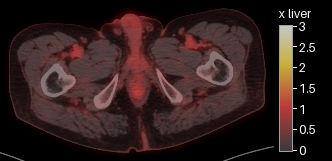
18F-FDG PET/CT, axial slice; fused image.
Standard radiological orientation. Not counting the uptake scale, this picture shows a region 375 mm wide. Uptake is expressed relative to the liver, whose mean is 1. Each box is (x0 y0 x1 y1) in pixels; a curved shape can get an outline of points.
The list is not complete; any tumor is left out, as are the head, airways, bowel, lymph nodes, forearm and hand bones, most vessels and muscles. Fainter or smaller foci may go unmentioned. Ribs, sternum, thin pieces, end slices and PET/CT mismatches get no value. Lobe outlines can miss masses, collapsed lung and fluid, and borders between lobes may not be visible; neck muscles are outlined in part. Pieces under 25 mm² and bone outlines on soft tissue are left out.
The slice passes through the pelvis.
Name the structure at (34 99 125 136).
Right gluteus maximus, about 0.2 x liver.
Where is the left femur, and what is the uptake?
At (197 51 233 85); about 0.2 x liver.
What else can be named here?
Right ischiopubic ramus and ischium: (94 73 117 108); about 0.4 x liver
Right femur: (41 63 75 97); about 0.1 x liver
Left gluteus maximus: (156 87 244 132); about 0.2 x liver
Left ischiopubic ramus and ischium: outline 156,69 182,95 181,101 174,103 166,95 157,78; about 0.3 x liver